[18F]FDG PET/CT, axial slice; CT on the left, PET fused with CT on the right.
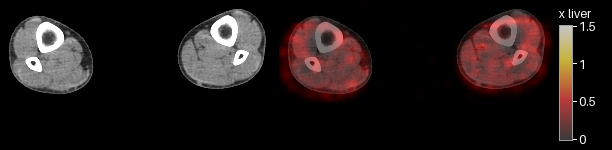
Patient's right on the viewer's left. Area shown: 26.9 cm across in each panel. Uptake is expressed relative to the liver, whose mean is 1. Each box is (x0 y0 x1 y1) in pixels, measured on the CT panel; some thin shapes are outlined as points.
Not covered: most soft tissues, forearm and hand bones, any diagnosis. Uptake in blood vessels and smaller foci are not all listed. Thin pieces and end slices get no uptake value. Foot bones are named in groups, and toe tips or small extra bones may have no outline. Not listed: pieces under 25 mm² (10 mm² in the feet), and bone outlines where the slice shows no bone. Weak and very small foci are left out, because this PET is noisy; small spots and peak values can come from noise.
The slice passes through the lower legs.
Left fibula: (233 50 247 65). Right fibula: (26 56 41 71). The left tibia is at (210 15 237 46), mean uptake 0.2 times the liver's. Right tibia, (36 22 63 52), mean uptake 0.1 times the liver's.